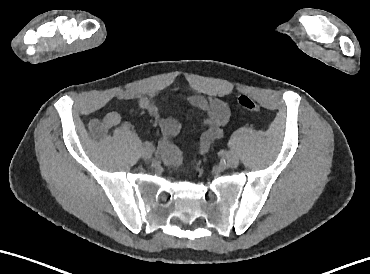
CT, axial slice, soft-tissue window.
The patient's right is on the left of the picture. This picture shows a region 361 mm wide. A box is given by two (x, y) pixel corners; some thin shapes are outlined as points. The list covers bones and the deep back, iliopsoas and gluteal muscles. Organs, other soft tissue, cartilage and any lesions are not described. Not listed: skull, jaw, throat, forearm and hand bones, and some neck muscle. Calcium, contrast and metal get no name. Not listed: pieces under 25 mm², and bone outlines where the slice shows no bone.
The slice passes through the pelvis.
Left ilium at outline (286, 91) (299, 95) (296, 111) (298, 145) (273, 181) (253, 222) (237, 234) (234, 218) (242, 199) (246, 175) (270, 166) (282, 150) (288, 120) (288, 108) (283, 99). The right ilium is at outline (62, 95) (72, 98) (73, 128) (84, 153) (105, 171) (129, 174) (127, 180) (141, 220) (138, 232) (131, 231) (122, 223) (105, 190) (68, 151) (62, 134) (61, 115) (54, 105). The sacrum is at (128, 174)-(245, 239). Left deep back muscles: (198, 236)-(221, 249). The right deep back muscles are at (150, 232)-(183, 246). The left gluteus maximus is at outline (312, 192) (315, 192) (314, 200) (297, 217) (252, 245) (235, 246) (235, 242) (265, 218). Right gluteus maximus: outline (52, 190) (60, 190) (97, 210) (140, 239) (141, 246) (116, 240) (88, 223) (65, 208). Left gluteus medius at outline (313, 116) (325, 122) (329, 130) (325, 172) (308, 188) (264, 211) (265, 202) (275, 185) (306, 155) (312, 137) (310, 121). The right gluteus medius is at outline (41, 133) (70, 167) (104, 193) (111, 209) (98, 208) (45, 180) (36, 155) (36, 138). The left gluteus minimus is at (289, 105)-(311, 168). Right gluteus minimus: outline (53, 115) (58, 121) (61, 141) (80, 168) (65, 161) (56, 151) (50, 129) (50, 118). The left iliopsoas is at (229, 107)-(288, 169). The right iliopsoas is at (76, 125)-(141, 169).